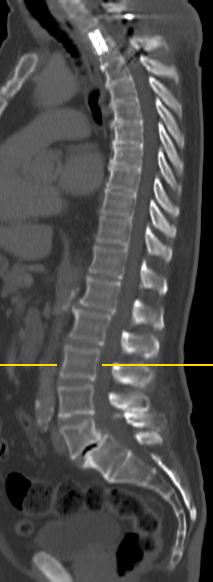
The yellow line on this side view shows where the following axial slice lies.
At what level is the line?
The line crosses the L3 vertebral body.
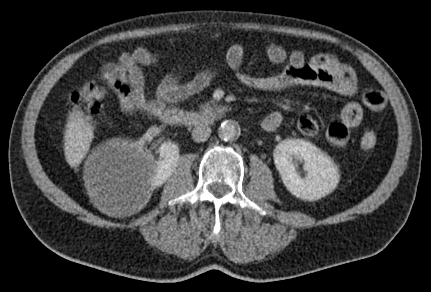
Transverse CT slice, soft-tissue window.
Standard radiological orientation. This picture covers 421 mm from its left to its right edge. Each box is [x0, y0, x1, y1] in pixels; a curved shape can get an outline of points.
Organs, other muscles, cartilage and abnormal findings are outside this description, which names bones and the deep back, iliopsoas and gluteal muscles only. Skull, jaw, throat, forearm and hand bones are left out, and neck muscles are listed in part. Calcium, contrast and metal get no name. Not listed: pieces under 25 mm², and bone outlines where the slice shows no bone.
Labeled structures:
L3: outline 213,147 232,149 242,158 240,189 247,200 265,212 227,200 218,206 217,232 213,232 216,215 212,200 178,200 198,185 199,164
Left paraspinal muscles: [224, 210, 288, 260]
Right paraspinal muscles: [146, 206, 211, 256]
Left psoas muscle: [246, 156, 274, 202]
Right psoas muscle: [164, 155, 194, 194]